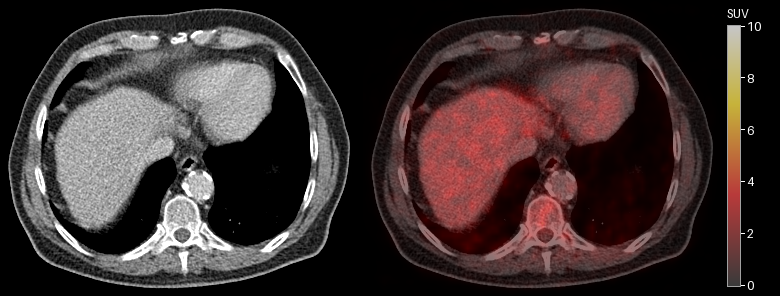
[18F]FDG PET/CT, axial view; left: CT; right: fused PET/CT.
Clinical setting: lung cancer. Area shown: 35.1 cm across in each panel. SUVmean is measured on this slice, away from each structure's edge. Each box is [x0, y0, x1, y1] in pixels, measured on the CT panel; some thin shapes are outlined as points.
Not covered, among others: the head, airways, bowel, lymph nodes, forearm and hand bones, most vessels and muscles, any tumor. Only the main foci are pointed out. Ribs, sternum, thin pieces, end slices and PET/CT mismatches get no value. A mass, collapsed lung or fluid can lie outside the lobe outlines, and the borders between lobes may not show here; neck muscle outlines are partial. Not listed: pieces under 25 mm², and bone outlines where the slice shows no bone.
Level of the lung bases and upper abdomen.
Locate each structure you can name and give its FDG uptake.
[{"structure": "liver", "location": "[55, 88, 171, 226]", "uptake": "SUVmean 2.3"}, {"structure": "left lower lobe", "location": "[204, 104, 309, 239]", "uptake": "SUVmean 0.5"}, {"structure": "right lower lobe", "location": "outline 167,157 174,162 175,172 160,199 157,218 148,235 121,251 105,252 94,248 120,248 129,240 115,240 98,234 96,230 117,224 123,218 144,174 153,164 and [52, 205, 92, 246]", "uptake": "SUVmean 0.7"}, {"structure": "right middle lobe", "location": "outline 81,64 89,64 80,79 70,84 57,101 53,101 56,91 64,79"}, {"structure": "left upper lobe", "location": "[273, 62, 303, 109]"}, {"structure": "myocardium", "location": "[203, 67, 272, 143]", "uptake": "SUVmean 1.7"}, {"structure": "left ventricle", "location": "[229, 74, 263, 119]", "uptake": "SUVmean 1.6"}, {"structure": "right ventricle", "location": "[173, 60, 246, 109]", "uptake": "SUVmean 1.3"}, {"structure": "aorta", "location": "[184, 171, 214, 198]", "uptake": "SUVmean 1.3"}, {"structure": "inferior vena cava", "location": "[143, 136, 174, 161]", "uptake": "SUVmean 1.7"}, {"structure": "left deep back muscles", "location": "[189, 250, 240, 270]", "uptake": "SUVmean 1.0"}, {"structure": "right deep back muscles", "location": "[130, 250, 178, 270]", "uptake": "SUVmean 0.9"}, {"structure": "sternum", "location": "[172, 34, 185, 43]"}, {"structure": "vertebrae (parts of two levels)", "location": "[153, 196, 206, 252] and [179, 251, 188, 266]", "uptake": "SUVmean 2.5"}, {"structure": "right ribs", "location": "[36, 108, 45, 139] and [36, 170, 45, 193] and [56, 224, 91, 255] and outline 159,225 162,226 164,232 152,248 134,258 124,256 147,242 156,233"}, {"structure": "left ribs", "location": "[284, 60, 306, 95] and [310, 131, 317, 161] and [304, 180, 314, 209] and [200, 224, 232, 250] and [261, 233, 286, 252]"}]